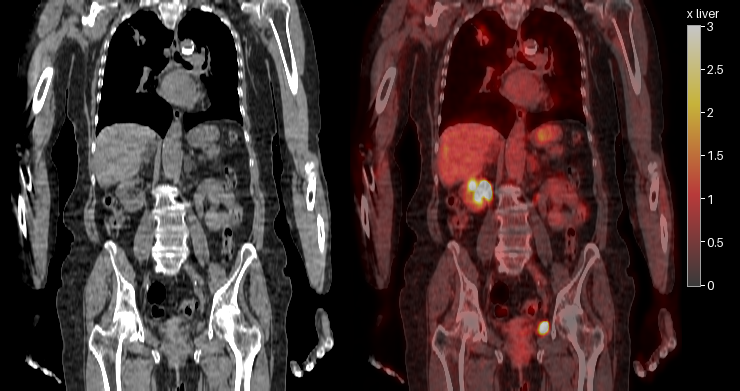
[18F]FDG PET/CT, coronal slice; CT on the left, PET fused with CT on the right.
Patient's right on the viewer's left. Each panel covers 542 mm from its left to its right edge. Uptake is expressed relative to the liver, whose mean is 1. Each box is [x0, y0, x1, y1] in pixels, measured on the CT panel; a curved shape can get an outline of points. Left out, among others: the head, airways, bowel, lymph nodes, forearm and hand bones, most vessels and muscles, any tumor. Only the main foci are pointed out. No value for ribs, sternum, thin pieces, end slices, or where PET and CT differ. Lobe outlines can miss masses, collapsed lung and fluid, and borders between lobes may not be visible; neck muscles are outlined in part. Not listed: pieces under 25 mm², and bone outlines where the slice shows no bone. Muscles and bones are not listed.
The plane lies in the middle of the trunk.
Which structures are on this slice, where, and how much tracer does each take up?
Outlined structures:
Left adrenal: [184, 156, 192, 174]
Right adrenal: [144, 147, 151, 165]
Right kidney: [115, 178, 144, 212]; about 1.7 x liver
Liver: [94, 125, 154, 187]; mean uptake on this slice 1.1 times the whole liver's mean
Lower lobe of the left lung: [184, 97, 242, 127]; about 0.2 x liver
Lower lobe of the right lung: [97, 53, 172, 137]; about 0.3 x liver
Upper lobe of the left lung: [178, 9, 238, 99]; about 0.3 x liver
Upper lobe of the right lung: [108, 13, 173, 58]; about 0.3 x liver
Pancreas: [205, 147, 219, 159]
Stomach with its contents: [185, 125, 219, 146]; about 1.1 x liver
Left atrium: [162, 72, 196, 105]; about 0.8 x liver
Aorta: [162, 119, 182, 177] and [182, 44, 190, 49]; about 0.8 x liver
Left iliac vein: outline 183,263 189,263 190,266 193,266 195,271 198,272 201,278 203,278 203,287 200,287 198,282 195,281 195,278 192,277 185,268 183,268; about 0.6 x liver
Pulmonary artery: [189, 56, 201, 65]
Increased uptake in or close to the right kidney lies at [125, 178, 148, 202]; peak above the display maximum of 3 x liver.
There is also increased uptake at [195, 322, 205, 334] (peak above the display maximum of 3 x liver).